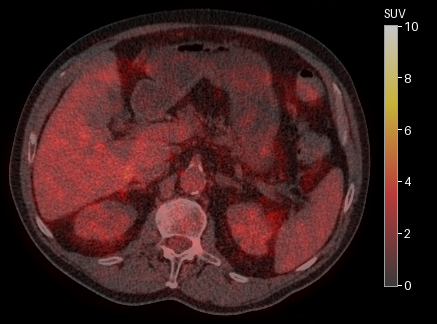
FDG PET/CT, axial view; PET fused with CT.
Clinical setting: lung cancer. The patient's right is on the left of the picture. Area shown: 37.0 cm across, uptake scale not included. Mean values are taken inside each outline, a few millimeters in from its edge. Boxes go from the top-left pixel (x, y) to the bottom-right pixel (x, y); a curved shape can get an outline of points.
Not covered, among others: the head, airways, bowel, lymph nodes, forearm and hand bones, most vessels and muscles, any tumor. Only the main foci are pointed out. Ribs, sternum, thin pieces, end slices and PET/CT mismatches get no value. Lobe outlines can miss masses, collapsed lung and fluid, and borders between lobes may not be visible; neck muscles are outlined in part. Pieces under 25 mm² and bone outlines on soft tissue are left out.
The slice passes through the abdomen.
[{"structure": "left adrenal gland", "location": "(215, 174) to (240, 189)"}, {"structure": "right adrenal gland", "location": "(124, 184) to (146, 190)"}, {"structure": "gallbladder", "location": "(118, 99) to (125, 115)"}, {"structure": "left kidney", "location": "(227, 204) to (269, 254)", "uptake": "SUVmean 2.6, similar to the liver"}, {"structure": "right kidney", "location": "(75, 201) to (136, 240)", "uptake": "SUVmean 2.3, similar to the liver"}, {"structure": "liver", "location": "(33, 50) to (169, 220)", "uptake": "SUVmean 2.4"}, {"structure": "pancreas", "location": "outline (187, 105) (204, 118) (223, 118) (223, 124) (234, 134) (239, 152) (233, 152) (231, 146) (218, 141) (216, 126) (203, 121) (197, 130) (192, 130) (175, 123) (178, 111)", "uptake": "SUVmean 1.4, below the liver"}, {"structure": "spleen", "location": "(275, 168) to (343, 272)", "uptake": "SUVmean 1.9, below the liver"}, {"structure": "stomach", "location": "(135, 41) to (279, 169)", "uptake": "SUVmean 1.1, below the liver"}, {"structure": "aorta", "location": "(180, 167) to (205, 193)", "uptake": "SUVmean 2.2, similar to the liver"}, {"structure": "inferior vena cava", "location": "(135, 162) to (165, 181)", "uptake": "SUVmean 1.9, below the liver"}, {"structure": "portal and splenic vein", "location": "(130, 122) to (192, 141) and (258, 184) to (274, 198)", "uptake": "SUVmean 2.1, similar to the liver"}, {"structure": "left deep back muscles", "location": "(181, 265) to (262, 301)", "uptake": "SUVmean 0.8"}, {"structure": "right deep back muscles", "location": "(93, 258) to (166, 289)", "uptake": "SUVmean 0.9"}, {"structure": "left psoas", "location": "(206, 233) to (211, 244)"}, {"structure": "right psoas", "location": "(141, 218) to (156, 240)"}, {"structure": "vertebra", "location": "(157, 199) to (219, 287)", "uptake": "SUVmean 2.0"}, {"structure": "right ribs", "location": "(29, 136) to (35, 163) and (36, 218) to (52, 237) and (100, 258) to (122, 264)"}, {"structure": "left ribs", "location": "(344, 185) to (353, 212) and (297, 258) to (316, 270) and (229, 273) to (245, 281)"}]